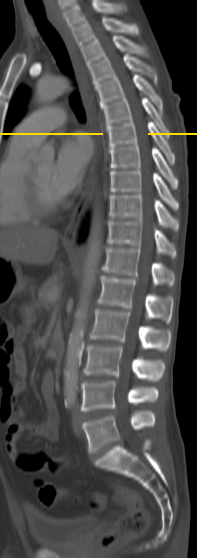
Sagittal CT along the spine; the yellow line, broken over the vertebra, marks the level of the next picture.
The slice is at T7.
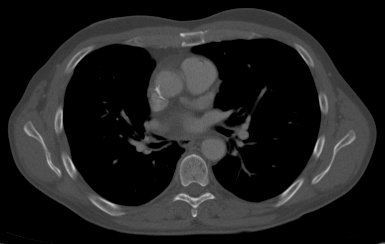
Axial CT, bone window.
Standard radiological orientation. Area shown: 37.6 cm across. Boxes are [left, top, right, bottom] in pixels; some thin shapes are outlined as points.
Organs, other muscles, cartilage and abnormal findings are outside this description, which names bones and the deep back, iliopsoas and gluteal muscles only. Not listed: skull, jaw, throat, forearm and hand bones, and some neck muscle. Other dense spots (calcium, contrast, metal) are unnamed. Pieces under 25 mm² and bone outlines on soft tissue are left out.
Part of T6: [191, 209, 196, 216]. T7 vertebra at [179, 155, 207, 186] and [170, 193, 215, 208]. Left 4th rib: [296, 44, 313, 66]. Left 5th rib at [319, 93, 327, 114]. Left 6th rib: [313, 136, 324, 159]. Left 7th rib: [274, 180, 303, 206]. The right 3rd rib is at [127, 38, 138, 45]. Right 4th rib at [65, 47, 92, 72]. The right 5th rib is at [54, 107, 61, 134]. Right 6th rib: [62, 153, 76, 179]. The right 7th rib is at [90, 195, 124, 216]. The sternum is at [179, 31, 205, 45]. The left scapula is at outline 350,131 354,133 354,139 337,151 329,169 317,182 312,183 314,177 329,164 334,146. The right scapula is at outline 27,122 30,122 42,137 50,158 59,169 60,175 48,165 42,145 25,132 24,126. Left deep back muscles: [200, 203, 238, 219]. The right deep back muscles are at [151, 203, 189, 220].